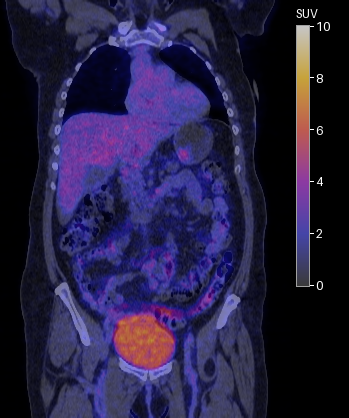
[18F]FDG PET/CT, coronal view; fused image.
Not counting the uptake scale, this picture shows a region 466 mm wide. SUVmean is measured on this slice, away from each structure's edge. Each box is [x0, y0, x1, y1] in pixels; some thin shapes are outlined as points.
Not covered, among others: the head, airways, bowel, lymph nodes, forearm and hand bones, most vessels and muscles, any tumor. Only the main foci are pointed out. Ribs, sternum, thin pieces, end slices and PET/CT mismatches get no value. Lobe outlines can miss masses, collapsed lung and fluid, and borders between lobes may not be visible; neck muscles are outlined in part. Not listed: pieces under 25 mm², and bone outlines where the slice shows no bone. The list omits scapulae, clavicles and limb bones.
The plane lies in the middle of the trunk.
Anatomy and uptake:
Gallbladder: [102, 178, 107, 183]
Liver: [55, 112, 178, 224]; SUVmean 2.9
Right lower lobe: [63, 114, 69, 121]
Right middle lobe: [64, 88, 126, 113]; SUVmean 0.5
Left upper lobe: outline 175,45 188,49 203,62 222,97 223,108 226,112 225,119 212,117 210,115 212,103 206,94 193,81 181,76 161,59 160,52; SUVmean 0.6
Right upper lobe: [70, 45, 129, 89]; SUVmean 0.7
Pancreas: [121, 176, 146, 209] and [165, 161, 178, 171]; SUVmean 1.8
Stomach: [173, 124, 212, 164]; SUVmean 1.1; within 1 cm of its outline or inside it: peak SUV 4.5 in this picture
Myocardium: [161, 82, 209, 123]; SUVmean 2.1
Right atrium: [124, 84, 152, 121]; SUVmean 2.5
Left ventricle: [172, 88, 203, 117]; SUVmean 2.2
Right ventricle: [152, 101, 170, 123]; SUVmean 2.6
Aorta: [130, 52, 158, 100] and [141, 221, 146, 233]; SUVmean 2.7
Left iliac or femoral artery: [188, 332, 193, 346] and [191, 371, 195, 376]
Right iliac or femoral artery: [103, 319, 109, 329]
Left iliac or femoral vein: [183, 339, 192, 374]; SUVmean 2.0
Right iliac or femoral vein: [106, 326, 113, 344]
Portal and splenic vein: [118, 157, 141, 177] and [159, 171, 163, 175]; SUVmean 2.2
Main pulmonary artery: [155, 66, 174, 89]; SUVmean 2.5
Right gluteus medius: [48, 304, 64, 351]; SUVmean 0.8
Left gluteus minimus: [224, 315, 233, 329]
Right gluteus minimus: [63, 306, 75, 344]; SUVmean 1.1
Left iliopsoas: [196, 304, 222, 370]; SUVmean 0.9
Right iliopsoas: outline 74,302 99,324 104,334 104,344 97,354 96,365 90,380 83,380 79,372 81,362 88,358 91,353 90,336; SUVmean 1.0
Left hip bone: outline 229,294 235,294 239,301 226,315 223,325 217,327 222,316 224,302 and [149, 362, 171, 380]; SUVmean 1.5
Right hip bone: outline 64,281 70,299 85,328 89,344 81,342 81,337 68,307 59,294 54,291 and [119, 358, 146, 380]; SUVmean 1.4
Sternum: [124, 28, 162, 46]
Right ribs: [109, 36, 119, 46] and [90, 49, 94, 53] and [75, 64, 80, 70] and [67, 79, 71, 85] and [62, 92, 66, 98] and [59, 107, 63, 115] and [55, 124, 59, 134] and [54, 144, 58, 153] and [53, 163, 56, 168] and [51, 182, 54, 188]
Left ribs: [168, 41, 171, 46] and [190, 47, 195, 53] and [206, 62, 209, 68] and [215, 77, 219, 85] and [223, 94, 226, 100] and [227, 107, 232, 115] and [232, 126, 237, 134] and [235, 146, 237, 153] and [235, 165, 239, 171]
Further areas of uptake in the abdomen or pelvis: [113, 315, 173, 368] and [157, 307, 171, 316]; highest among them: peak SUV 7.5 in this picture.